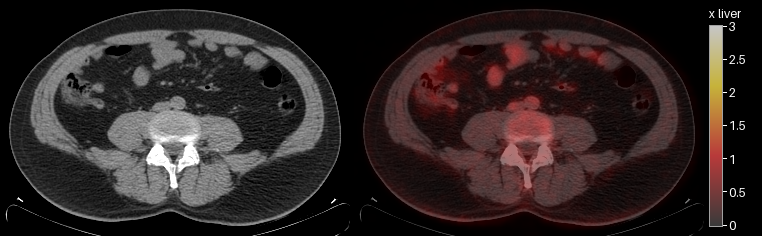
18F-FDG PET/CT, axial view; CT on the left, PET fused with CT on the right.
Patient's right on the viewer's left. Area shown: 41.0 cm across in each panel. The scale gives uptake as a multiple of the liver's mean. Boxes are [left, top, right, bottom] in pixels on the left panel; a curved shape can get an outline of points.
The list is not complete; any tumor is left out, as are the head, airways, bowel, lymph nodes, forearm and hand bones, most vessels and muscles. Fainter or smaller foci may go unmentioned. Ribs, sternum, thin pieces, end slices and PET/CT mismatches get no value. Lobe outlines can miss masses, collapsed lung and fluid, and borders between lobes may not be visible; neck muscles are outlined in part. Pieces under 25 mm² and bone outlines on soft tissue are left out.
Abdomen.
[{"structure": "aorta", "location": "[178, 98, 182, 102]"}, {"structure": "inferior vena cava", "location": "[154, 102, 168, 108]"}, {"structure": "left deep back muscles", "location": "[180, 161, 231, 204]", "uptake": "mean uptake 0.2 times the liver's"}, {"structure": "right deep back muscles", "location": "[117, 162, 167, 202]", "uptake": "mean uptake 0.3 times the liver's"}, {"structure": "left psoas", "location": "[201, 116, 238, 150]", "uptake": "mean uptake 0.2 times the liver's"}, {"structure": "right psoas", "location": "[111, 112, 148, 148]", "uptake": "mean uptake 0.3 times the liver's"}, {"structure": "vertebrae (parts of two levels)", "location": "[180, 137, 198, 163] and [146, 144, 162, 163] and outline 161,154 175,166 183,157 192,160 191,164 175,171 175,187 171,186 167,169 163,165 154,163 155,157"}]